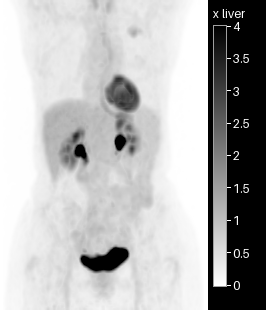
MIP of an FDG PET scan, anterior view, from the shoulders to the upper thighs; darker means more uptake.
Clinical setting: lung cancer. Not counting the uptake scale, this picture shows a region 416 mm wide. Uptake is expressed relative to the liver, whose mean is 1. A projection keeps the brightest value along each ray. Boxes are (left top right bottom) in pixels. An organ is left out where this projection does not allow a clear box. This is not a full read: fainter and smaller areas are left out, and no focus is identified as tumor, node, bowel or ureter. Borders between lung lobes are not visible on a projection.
Organs that stand out:
Left thyroid lobe: (101 0 110 15); projected value about 1.0 x the liver's mean
Right thyroid lobe: (90 0 99 15); projected value about 1.0 x the liver's mean
Heart: (78 69 138 113); peak uptake 3.4 times the liver's mean
Liver: (42 100 131 188); projected value about 1.0 x the liver's mean
Spleen: (119 104 159 158); projected value about 0.8 x the liver's mean
Left kidney: (110 112 140 158); peak above 4 times the liver's mean, the top of the scale
Right kidney: (56 124 85 170); peak above 4 times the liver's mean, the top of the scale
Urinary bladder: (78 244 129 273); peak above 4 times the liver's mean, the top of the scale